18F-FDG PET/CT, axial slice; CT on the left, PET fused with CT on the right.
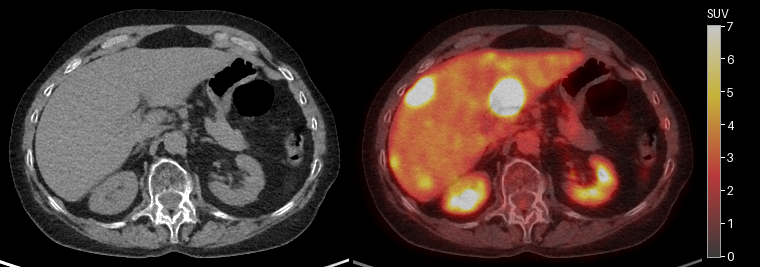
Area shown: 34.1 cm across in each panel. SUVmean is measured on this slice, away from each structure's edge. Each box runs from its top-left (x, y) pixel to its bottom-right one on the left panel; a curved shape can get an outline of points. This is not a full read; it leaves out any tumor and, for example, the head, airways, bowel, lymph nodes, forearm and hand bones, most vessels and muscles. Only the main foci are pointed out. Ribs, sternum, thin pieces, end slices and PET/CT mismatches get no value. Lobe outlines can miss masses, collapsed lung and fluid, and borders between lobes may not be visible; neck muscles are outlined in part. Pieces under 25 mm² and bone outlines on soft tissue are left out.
The slice passes through the abdomen.
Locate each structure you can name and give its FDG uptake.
| Structure | Location | Uptake |
|---|---|---|
| left adrenal gland | (201, 137) to (215, 143) | - |
| right adrenal gland | (133, 144) to (143, 153) | - |
| left kidney | (209, 154) to (263, 204) | SUVmean 4.5 |
| right kidney | (89, 171) to (137, 213) | above SUV 7, the top of the scale |
| liver | (35, 47) to (235, 201) | SUVmean 3.3 |
| pancreas | (210, 114) to (246, 150) | SUVmean 1.7 |
| stomach | (206, 56) to (255, 113) | SUVmean 0.7 |
| aorta | (163, 131) to (186, 153) | SUVmean 2.4 |
| inferior vena cava | (138, 127) to (158, 143) | - |
| portal and splenic vein | (132, 110) to (142, 119) and (206, 120) to (212, 133) | - |
| left deep back muscles | (181, 218) to (247, 245) | SUVmean 0.8 |
| right deep back muscles | (92, 224) to (166, 246) | SUVmean 0.9 |
| vertebrae (parts of two levels) | (134, 159) to (197, 224) and (158, 211) to (185, 242) | SUVmean 1.5 |
| right ribs | (65, 62) to (77, 72) and (44, 85) to (52, 95) and (31, 110) to (37, 121) and (27, 150) to (31, 167) and (49, 197) to (62, 211) and (103, 222) to (124, 227) | - |
| left ribs | (281, 69) to (292, 79) and (299, 93) to (306, 103) and (312, 119) to (316, 129) and (311, 159) to (320, 177) and (273, 203) to (292, 215) and (213, 213) to (232, 219) | - |
On PET there is increased uptake at (225, 165) to (258, 197), in or next to the left kidney (peak above SUV 7, the top of the scale). On PET there is increased uptake at (95, 183) to (130, 210), in or next to the right kidney (peak above SUV 7, the top of the scale).
Further areas of uptake in the abdomen or pelvis: (135, 76) to (171, 116), (52, 76) to (81, 107), (67, 178) to (76, 185) and (38, 158) to (43, 166); brightest of these: peak above SUV 7, the top of the scale.